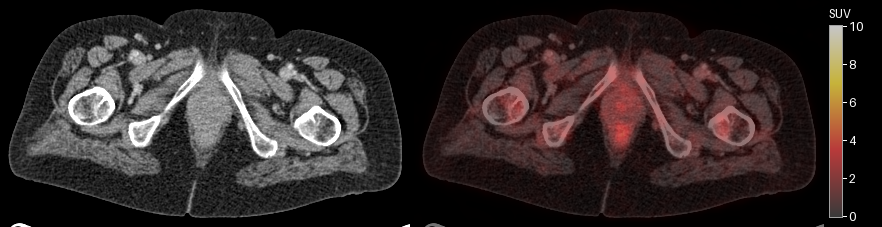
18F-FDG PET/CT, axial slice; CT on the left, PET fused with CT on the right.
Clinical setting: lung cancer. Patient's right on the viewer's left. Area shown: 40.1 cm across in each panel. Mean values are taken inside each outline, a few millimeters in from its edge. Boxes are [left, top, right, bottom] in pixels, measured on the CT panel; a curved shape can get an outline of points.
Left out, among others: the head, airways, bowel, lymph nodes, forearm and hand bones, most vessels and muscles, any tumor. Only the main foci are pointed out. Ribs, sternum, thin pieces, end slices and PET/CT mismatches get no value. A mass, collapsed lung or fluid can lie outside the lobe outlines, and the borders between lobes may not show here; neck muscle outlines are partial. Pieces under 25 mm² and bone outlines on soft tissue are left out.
Pelvis.
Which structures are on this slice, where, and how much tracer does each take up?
On this slice:
- Left gluteus maximus: [239, 148, 360, 187]; SUVmean about 0.6
- Right gluteus maximus: [44, 125, 158, 173]; SUVmean about 0.6
- Left iliopsoas: [301, 88, 318, 107]; SUVmean about 1.0
- Right iliopsoas: [99, 70, 118, 90]; SUVmean about 1.1
- Left inferior pubic (ischiopubic) ramus and ischium: outline 221,68 226,70 240,93 255,127 277,143 274,155 261,156 253,149 239,108 219,79; SUVmean about 1.0
- Right inferior pubic (ischiopubic) ramus and ischium: outline 198,62 203,65 203,76 163,114 148,144 135,146 128,125 163,113; SUVmean about 1.5
- Left femur: [293, 106, 340, 145]; SUVmean about 1.4
- Right femur: [68, 87, 115, 125]; SUVmean about 1.4